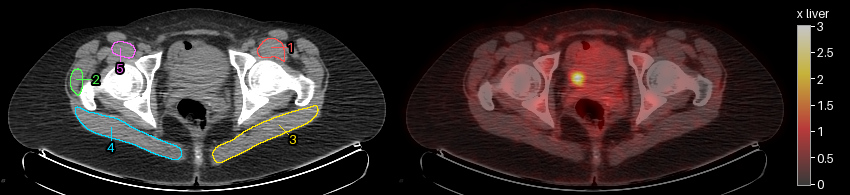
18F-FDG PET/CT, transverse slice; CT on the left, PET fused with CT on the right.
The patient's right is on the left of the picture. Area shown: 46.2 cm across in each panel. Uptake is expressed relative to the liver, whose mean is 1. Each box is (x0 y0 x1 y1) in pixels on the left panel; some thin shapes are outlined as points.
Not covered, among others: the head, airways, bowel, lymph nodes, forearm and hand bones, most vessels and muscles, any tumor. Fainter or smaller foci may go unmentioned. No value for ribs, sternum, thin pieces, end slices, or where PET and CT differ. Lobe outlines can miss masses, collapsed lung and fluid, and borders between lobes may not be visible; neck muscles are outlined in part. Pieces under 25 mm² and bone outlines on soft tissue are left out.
Pelvis.
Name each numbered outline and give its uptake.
1: left iliopsoas, mean uptake 0.3 times the liver's
2: right gluteus medius, mean uptake 0.5 times the liver's
3: left gluteus maximus, mean uptake 0.3 times the liver's
4: right gluteus maximus, mean uptake 0.3 times the liver's
5: right iliopsoas, mean uptake 0.4 times the liver's
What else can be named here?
Left femoral artery: (248 39 254 46)
Right femoral artery: (138 43 143 48)
Left external iliac or femoral vein: (241 43 248 50)
Right external iliac or femoral vein: (144 45 150 52)
Left hip bone around the acetabulum: outline 230,51 253,57 255,61 246,70 244,81 248,88 267,96 266,103 240,123 238,119 242,111 243,94 237,70 231,62; mean uptake 0.7 times the liver's
Right hip bone around the acetabulum: outline 158,53 159,65 153,73 149,92 149,108 154,120 152,125 126,107 124,102 140,93 145,86 146,78 136,66 136,61; mean uptake 0.7 times the liver's
Left femur: (249 60 313 105); mean uptake 0.2 times the liver's
Right femur: (80 64 142 109); mean uptake 0.4 times the liver's
There is also increased uptake at (175 73 184 83) (peak over 3 x liver, where the scale ends).